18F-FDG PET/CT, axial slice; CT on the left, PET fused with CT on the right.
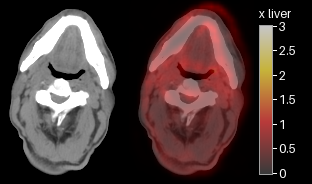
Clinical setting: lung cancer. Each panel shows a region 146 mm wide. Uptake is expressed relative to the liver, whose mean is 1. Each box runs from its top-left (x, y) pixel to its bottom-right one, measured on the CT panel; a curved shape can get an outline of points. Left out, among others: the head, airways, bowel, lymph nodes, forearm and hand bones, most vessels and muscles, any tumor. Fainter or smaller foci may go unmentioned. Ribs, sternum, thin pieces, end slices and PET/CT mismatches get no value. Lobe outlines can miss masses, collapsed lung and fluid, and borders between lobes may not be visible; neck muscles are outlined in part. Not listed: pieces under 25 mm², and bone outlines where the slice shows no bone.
Level of the upper cervical spine.
[{"structure": "cervical vertebrae (parts of two levels)", "location": "(54, 79) to (68, 95) and outline (50, 86) (55, 92) (50, 91) (49, 98) (58, 105) (69, 99) (70, 95) (67, 94) (69, 90) (71, 93) (83, 93) (83, 96) (74, 98) (56, 109) (51, 104) (43, 104) (36, 99) (38, 92) (46, 91) and outline (84, 93) (87, 94) (84, 103) (71, 108) (58, 124) (58, 117) (55, 116) (54, 110) (47, 104) (58, 110) (70, 101) (82, 98)"}]